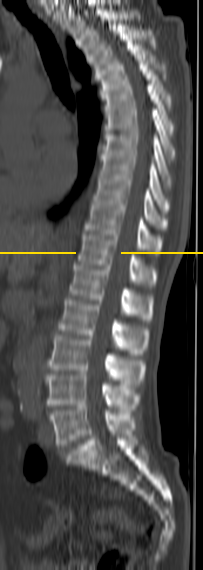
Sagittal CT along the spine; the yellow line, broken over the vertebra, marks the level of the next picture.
The slice is at T12.
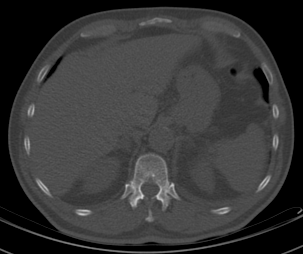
Axial CT, bone window.
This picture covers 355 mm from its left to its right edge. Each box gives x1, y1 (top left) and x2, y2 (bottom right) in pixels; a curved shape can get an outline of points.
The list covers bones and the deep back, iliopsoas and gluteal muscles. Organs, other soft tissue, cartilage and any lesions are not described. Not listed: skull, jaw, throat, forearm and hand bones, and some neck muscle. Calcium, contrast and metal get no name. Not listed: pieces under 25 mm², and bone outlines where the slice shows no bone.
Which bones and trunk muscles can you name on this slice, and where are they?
[{"structure": "part of T11", "location": "x1=147 y1=214 x2=152 y2=220"}, {"structure": "T12 vertebra", "location": "x1=129 y1=154 x2=170 y2=210"}, {"structure": "left 7th rib", "location": "x1=262 y1=64 x2=272 y2=84"}, {"structure": "left 8th rib", "location": "x1=272 y1=105 x2=278 y2=118"}, {"structure": "left 9th rib", "location": "x1=273 y1=135 x2=277 y2=149"}, {"structure": "left 10th rib", "location": "x1=257 y1=175 x2=270 y2=192"}, {"structure": "left 11th rib", "location": "x1=212 y1=207 x2=230 y2=214"}, {"structure": "left 12th rib", "location": "x1=168 y1=183 x2=180 y2=199"}, {"structure": "right 7th rib", "location": "x1=37 y1=66 x2=48 y2=82"}, {"structure": "right 8th rib", "location": "x1=28 y1=104 x2=33 y2=117"}, {"structure": "right 9th rib", "location": "x1=24 y1=136 x2=29 y2=154"}, {"structure": "right 10th rib", "location": "x1=36 y1=178 x2=50 y2=196"}, {"structure": "right 11th rib", "location": "x1=75 y1=209 x2=90 y2=215"}, {"structure": "right 12th rib", "location": "x1=121 y1=183 x2=131 y2=198"}, {"structure": "left deep back muscles", "location": "x1=157 y1=204 x2=210 y2=230"}, {"structure": "right deep back muscles", "location": "x1=89 y1=203 x2=143 y2=230"}]